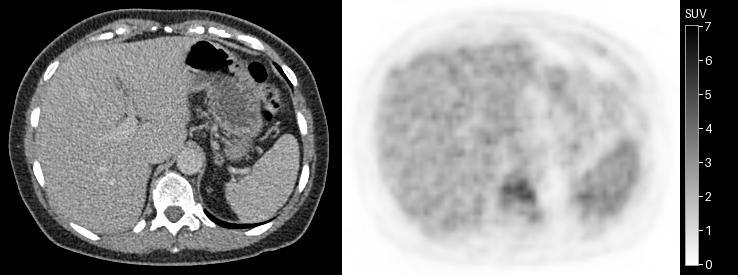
PET/CT with FDG, axial slice; CT on the left, PET in inverted gray scale on the right.
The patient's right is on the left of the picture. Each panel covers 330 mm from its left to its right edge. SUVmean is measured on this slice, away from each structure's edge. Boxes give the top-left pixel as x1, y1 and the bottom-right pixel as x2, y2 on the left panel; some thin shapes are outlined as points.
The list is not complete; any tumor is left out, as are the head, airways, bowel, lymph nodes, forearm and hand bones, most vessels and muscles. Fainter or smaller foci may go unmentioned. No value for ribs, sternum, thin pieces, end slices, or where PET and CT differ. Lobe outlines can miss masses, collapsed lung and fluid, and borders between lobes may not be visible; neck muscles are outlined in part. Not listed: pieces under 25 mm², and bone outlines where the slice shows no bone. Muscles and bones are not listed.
Abdominal level.
On this slice:
Liver: x1=37 y1=37 x2=196 y2=231; mean SUV 2.1
Lower lobe of the left lung: x1=208 y1=215 x2=247 y2=227
Spleen: x1=225 y1=134 x2=299 y2=222; mean SUV 2.7, above the liver
Stomach with its contents: x1=183 y1=40 x2=261 y2=159; mean SUV 1.5, below the liver
Aorta: x1=177 y1=148 x2=202 y2=173; mean SUV 1.8, similar to the liver
IVC: x1=147 y1=143 x2=169 y2=162; mean SUV 1.7, below the liver
Portal or splenic vein: x1=103 y1=109 x2=136 y2=139; mean SUV 1.5, below the liver